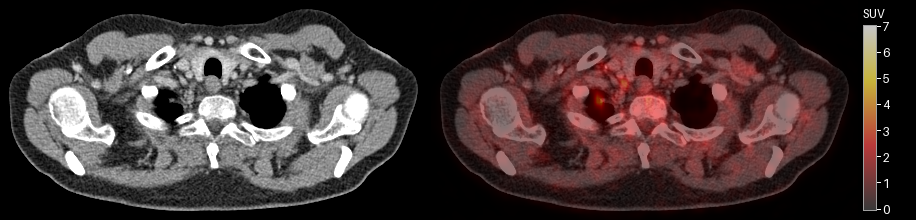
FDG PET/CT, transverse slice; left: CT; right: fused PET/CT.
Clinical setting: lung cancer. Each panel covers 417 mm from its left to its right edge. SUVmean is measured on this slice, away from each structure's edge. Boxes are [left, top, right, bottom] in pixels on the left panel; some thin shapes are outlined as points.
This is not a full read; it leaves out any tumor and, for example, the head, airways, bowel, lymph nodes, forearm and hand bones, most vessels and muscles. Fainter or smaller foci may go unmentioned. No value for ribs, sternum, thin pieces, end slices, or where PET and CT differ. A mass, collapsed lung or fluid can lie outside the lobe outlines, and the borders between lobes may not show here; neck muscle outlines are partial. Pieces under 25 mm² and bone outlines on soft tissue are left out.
Lower neck and top of the chest.
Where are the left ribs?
At [280, 85, 295, 100] and [240, 122, 290, 140].
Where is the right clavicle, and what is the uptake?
At [145, 46, 175, 71]; mean SUV 0.9.
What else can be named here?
Left humerus: [338, 92, 368, 124]
Left clavicle: [239, 43, 270, 63]; mean SUV 0.7
Left paraspinal muscles: [219, 139, 249, 166]; mean SUV 1.0
Right lobe of the thyroid: [191, 48, 213, 80]; mean SUV 1.1
Right ribs: [142, 87, 156, 98] and [137, 113, 166, 129] and [176, 113, 194, 122]
Upper lobe of the left lung: [242, 84, 283, 126]; mean SUV 0.4
Upper lobe of the right lung: [159, 112, 173, 118]
Vertebrae (parts of two levels): [199, 95, 235, 118] and [179, 119, 209, 135] and [222, 124, 253, 146] and [207, 144, 218, 167]; mean SUV 2.1
Right humerus: [48, 87, 88, 131]; mean SUV 0.6
Right paraspinal muscles: [176, 136, 206, 163]; mean SUV 1.1
Left lobe of the thyroid: [214, 49, 237, 81]
Right scapula: [63, 117, 113, 143] and [64, 152, 83, 174]; mean SUV 0.8
Left scapula: [308, 107, 361, 143] and [334, 145, 352, 176]; mean SUV 1.1
There is a focus of increased uptake in the lower neck or upper chest, right of the midline, next to the right lobe of the thyroid (SUV up to 3.3 here), at [190, 80, 195, 85].